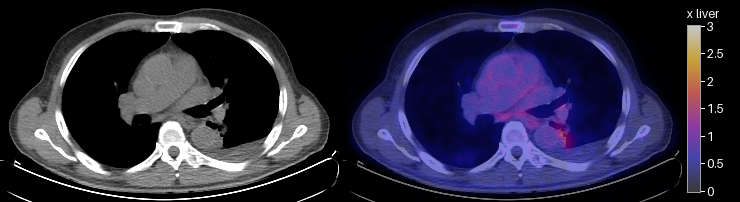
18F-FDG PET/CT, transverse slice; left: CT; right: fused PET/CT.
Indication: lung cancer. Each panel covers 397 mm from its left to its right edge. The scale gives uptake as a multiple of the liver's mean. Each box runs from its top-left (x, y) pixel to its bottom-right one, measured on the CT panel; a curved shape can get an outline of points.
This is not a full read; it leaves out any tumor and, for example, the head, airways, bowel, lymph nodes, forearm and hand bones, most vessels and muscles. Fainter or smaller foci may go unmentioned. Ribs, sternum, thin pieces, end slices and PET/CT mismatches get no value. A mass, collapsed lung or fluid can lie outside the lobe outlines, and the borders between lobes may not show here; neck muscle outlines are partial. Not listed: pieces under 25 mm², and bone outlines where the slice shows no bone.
Chest.
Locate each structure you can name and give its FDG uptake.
On this slice:
Left lower lobe: (227, 113) to (273, 137); mean uptake 0.4 times the liver's
Right lower lobe: (74, 118) to (158, 161); mean uptake 0.3 times the liver's
Left upper lobe: (173, 31) to (279, 115); mean uptake 0.2 times the liver's
Right upper lobe: (63, 32) to (167, 133); mean uptake 0.3 times the liver's
Aorta: (143, 57) to (171, 83) and (191, 125) to (214, 148); mean uptake 0.8 times the liver's
Pulmonary artery: outline (181, 57) (190, 58) (195, 64) (195, 76) (191, 85) (162, 108) (127, 114) (124, 111) (126, 105) (151, 94) (171, 78) (175, 63); mean uptake 0.8 times the liver's
Left deep back muscles: (180, 163) to (209, 181); mean uptake 0.5 times the liver's
Right deep back muscles: (142, 164) to (172, 182); mean uptake 0.5 times the liver's
Left scapula: (269, 125) to (306, 154)
Right scapula: outline (38, 129) (42, 129) (54, 145) (59, 147) (67, 155) (76, 159) (74, 160) (66, 157) (46, 139) (41, 139) (36, 136) (35, 132)
Sternum: (155, 21) to (180, 31)
Vertebrae (parts of two levels): outline (169, 123) (179, 126) (184, 137) (184, 152) (196, 160) (198, 166) (194, 167) (184, 157) (177, 159) (180, 149) (174, 144) (166, 149) (170, 158) (162, 158) (164, 150) (159, 138) (160, 129) and (166, 160) to (180, 168)
Right ribs: (61, 48) to (81, 84) and (56, 113) to (68, 140) and outline (157, 144) (161, 148) (161, 154) (149, 166) (140, 170) (127, 171) (146, 160) (156, 149) and (80, 153) to (105, 173)
Left ribs: (250, 41) to (272, 64) and (279, 90) to (286, 114) and (265, 127) to (280, 151) and outline (188, 144) (210, 159) (228, 164) (244, 163) (244, 165) (239, 170) (210, 166) (191, 154) (186, 149)
A focus of increased uptake lies in the chest, left of the midline, at (217, 131) to (225, 142); peak uptake 1.6 times the liver's mean.